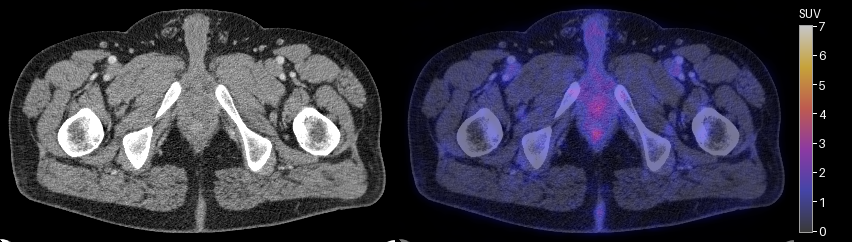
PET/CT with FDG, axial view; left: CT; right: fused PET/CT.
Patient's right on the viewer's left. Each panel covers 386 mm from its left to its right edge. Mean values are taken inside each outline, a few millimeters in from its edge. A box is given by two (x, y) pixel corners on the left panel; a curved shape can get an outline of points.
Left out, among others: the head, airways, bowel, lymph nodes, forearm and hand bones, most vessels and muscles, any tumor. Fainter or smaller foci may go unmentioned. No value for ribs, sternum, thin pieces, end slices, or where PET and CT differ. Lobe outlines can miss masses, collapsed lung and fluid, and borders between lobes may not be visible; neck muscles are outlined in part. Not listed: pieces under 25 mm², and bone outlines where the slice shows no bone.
The slice passes through the pelvis.
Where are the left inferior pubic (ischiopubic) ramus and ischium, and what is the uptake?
Outline (218, 85) (223, 85) (231, 95) (243, 123) (256, 135) (271, 142) (271, 151) (257, 171) (248, 166) (244, 141) (216, 98); SUVmean about 1.0.
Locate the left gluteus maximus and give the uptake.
At (218, 162)-(361, 209); SUVmean about 0.5.
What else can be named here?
Right iliopsoas: (81, 87)-(101, 109); SUVmean about 0.9
Right ischium: (122, 125)-(152, 168); SUVmean about 1.0
Right femur: (58, 108)-(103, 156); SUVmean about 0.7
Left femur: (293, 107)-(340, 155); SUVmean about 0.7
Right inferior pubic (ischiopubic) ramus: (156, 82)-(180, 118)
Right gluteus maximus: (42, 162)-(183, 209); SUVmean about 0.5
Left iliopsoas: (290, 90)-(308, 111); SUVmean about 0.8